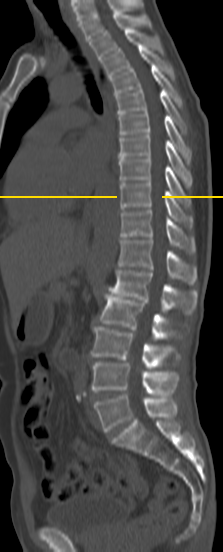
The yellow line on this side view shows where the following axial slice lies.
Level: T10.
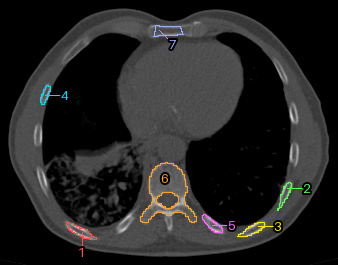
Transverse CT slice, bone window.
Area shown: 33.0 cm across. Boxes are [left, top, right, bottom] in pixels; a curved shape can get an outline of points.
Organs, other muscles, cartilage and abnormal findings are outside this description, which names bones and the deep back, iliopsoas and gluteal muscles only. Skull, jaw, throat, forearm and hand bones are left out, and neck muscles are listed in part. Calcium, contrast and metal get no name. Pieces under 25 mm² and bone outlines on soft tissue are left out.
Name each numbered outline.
1: right 9th rib
2: left 8th rib
3: left 9th rib
4: right 6th rib
5: left 10th rib
6: T10 vertebra
7: sternum
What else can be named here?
Part of T9: [165, 216, 171, 228]
Left 5th rib: [274, 60, 287, 84]
Left 6th rib: [289, 103, 298, 124]
Left 7th rib: [289, 143, 298, 167]
Right 5th rib: [61, 40, 86, 62]
Right 7th rib: [34, 125, 40, 145]
Right 8th rib: [37, 168, 48, 198]
Right 10th rib: [117, 209, 136, 232]
Left deep back muscles: [174, 217, 214, 241]
Right deep back muscles: [123, 217, 164, 242]